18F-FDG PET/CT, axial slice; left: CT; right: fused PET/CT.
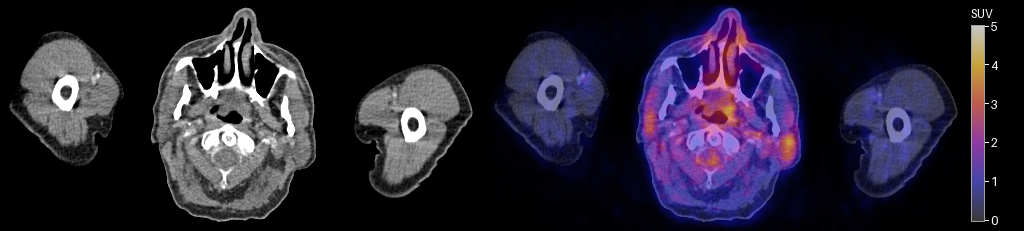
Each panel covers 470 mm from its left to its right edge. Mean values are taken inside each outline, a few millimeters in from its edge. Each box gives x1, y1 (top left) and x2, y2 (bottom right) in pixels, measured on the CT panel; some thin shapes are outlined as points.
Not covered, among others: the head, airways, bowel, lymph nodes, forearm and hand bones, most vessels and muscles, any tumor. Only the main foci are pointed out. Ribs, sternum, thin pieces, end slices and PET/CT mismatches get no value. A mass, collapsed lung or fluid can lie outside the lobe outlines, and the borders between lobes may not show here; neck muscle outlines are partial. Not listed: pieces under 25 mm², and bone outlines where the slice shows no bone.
Level of the upper cervical spine.
Anatomy and uptake:
- Left humerus: x1=402 y1=107 x2=425 y2=142; mean SUV 0.6
- Right humerus: x1=52 y1=75 x2=77 y2=110; mean SUV 0.5
- Cervical vertebrae (parts of two levels): x1=222 y1=125 x2=232 y2=129 and x1=201 y1=128 x2=220 y2=149 and x1=222 y1=130 x2=235 y2=144 and x1=236 y1=132 x2=254 y2=151 and x1=221 y1=170 x2=228 y2=187